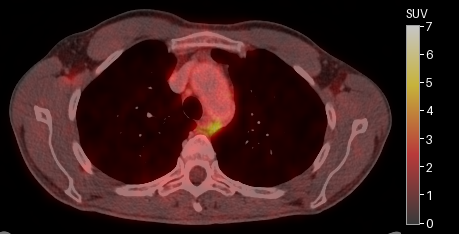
FDG PET/CT, axial view; fused image.
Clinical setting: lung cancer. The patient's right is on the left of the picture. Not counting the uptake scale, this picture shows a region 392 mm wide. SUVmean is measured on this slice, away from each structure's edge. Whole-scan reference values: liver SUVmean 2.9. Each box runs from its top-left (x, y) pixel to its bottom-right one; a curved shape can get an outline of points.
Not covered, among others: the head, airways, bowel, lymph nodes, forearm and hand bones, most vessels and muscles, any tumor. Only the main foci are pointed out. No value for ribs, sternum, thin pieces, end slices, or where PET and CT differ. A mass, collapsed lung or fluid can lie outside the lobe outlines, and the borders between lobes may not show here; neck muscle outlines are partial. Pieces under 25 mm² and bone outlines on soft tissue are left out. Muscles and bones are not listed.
The slice passes through the chest.
Left lower lobe at (220, 162) to (290, 186). Left upper lobe, (212, 50) to (325, 177), SUVmean about 0.6, well below the liver. Right upper lobe (77, 41) to (193, 183): SUVmean about 0.6, well below the liver. Aorta, (192, 64) to (228, 117), SUVmean about 1.9, below the liver.
There is a focus of increased uptake in the chest, left of the midline, next to the left upper lobe (peak SUV 5.5 in this picture), at (207, 123) to (219, 134).